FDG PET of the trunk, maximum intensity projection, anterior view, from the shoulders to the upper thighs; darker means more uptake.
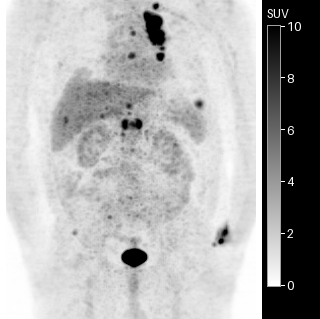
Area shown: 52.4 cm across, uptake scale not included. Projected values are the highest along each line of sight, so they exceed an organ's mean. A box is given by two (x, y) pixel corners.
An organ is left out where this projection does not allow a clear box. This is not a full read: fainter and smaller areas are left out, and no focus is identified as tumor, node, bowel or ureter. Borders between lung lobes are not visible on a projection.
Visible uptake, head to foot:
- Liver: (50, 68)-(161, 155); projected value about SUV 4.3
- Spleen: (163, 94)-(207, 146); projected value about SUV 2.9
- Right kidney: (74, 120)-(111, 170); peak SUV 5.7 in this picture
- Left kidney: (149, 128)-(183, 179); peak SUV 6.2 in this picture
- Urinary bladder: (119, 246)-(150, 269); peak above SUV 10, the top of the scale
An area of increased uptake lies in the chest, left of the midline, covering (142, 10)-(166, 51); peak above SUV 10, the top of the scale. A focus of increased uptake lies in the lower neck or upper chest, left of the midline, at (151, 2)-(159, 11); peak above SUV 10, the top of the scale. Focal uptake over the spine, at (120, 117)-(143, 137): peak above SUV 10, the top of the scale. There is a focus of increased uptake in the chest, left of the midline (peak above SUV 10, the top of the scale), at (155, 51)-(165, 61). There is a focus of increased uptake over the spine (peak SUV 8.9 in this picture), at (127, 51)-(136, 60). There is a focus of increased uptake over the liver (peak SUV 8.9 in this picture), at (125, 102)-(131, 108). At the edge of a vertebra, degenerative change or muscle can take up FDG; infection, inflammation or a tumor can look the same.
Further increased uptake at (217, 225)-(229, 244) (peak above SUV 10, the top of the scale) lies outside the named organs, though on this projection it may overlap them.